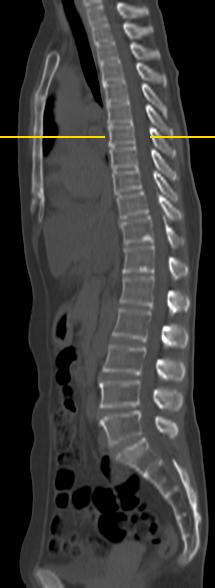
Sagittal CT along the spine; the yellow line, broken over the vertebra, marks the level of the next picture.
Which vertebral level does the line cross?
The slice is at T7.
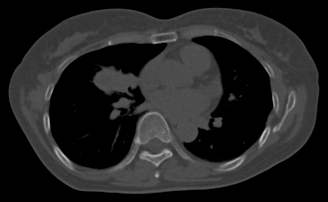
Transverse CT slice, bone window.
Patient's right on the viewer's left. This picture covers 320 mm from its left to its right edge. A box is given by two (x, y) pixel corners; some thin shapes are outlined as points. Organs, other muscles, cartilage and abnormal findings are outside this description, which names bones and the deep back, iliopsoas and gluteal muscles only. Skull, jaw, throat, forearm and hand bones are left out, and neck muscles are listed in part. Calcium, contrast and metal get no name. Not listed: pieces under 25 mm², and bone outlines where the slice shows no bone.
Part of T6: (154, 170)-(158, 177). T7 vertebra at (137, 112)-(169, 143) and (139, 150)-(172, 165). Left 3rd rib: (213, 30)-(240, 44). Left 4th rib at (263, 62)-(274, 77). The left 5th rib is at (272, 93)-(278, 112). The left 6th rib is at (258, 127)-(269, 147). Left 7th rib at (215, 156)-(245, 171). Left 8th rib: (172, 144)-(194, 162). Right 4th rib at (58, 58)-(74, 72). The right 5th rib is at (45, 84)-(52, 100). Right 6th rib at (44, 113)-(49, 134). Right 7th rib at (55, 147)-(75, 171). Right 8th rib at (116, 140)-(138, 169). Sternum at (151, 32)-(176, 43). Left scapula at (274, 92)-(295, 131). Left deep back muscles: (162, 159)-(201, 178). The right deep back muscles are at (122, 162)-(152, 180).